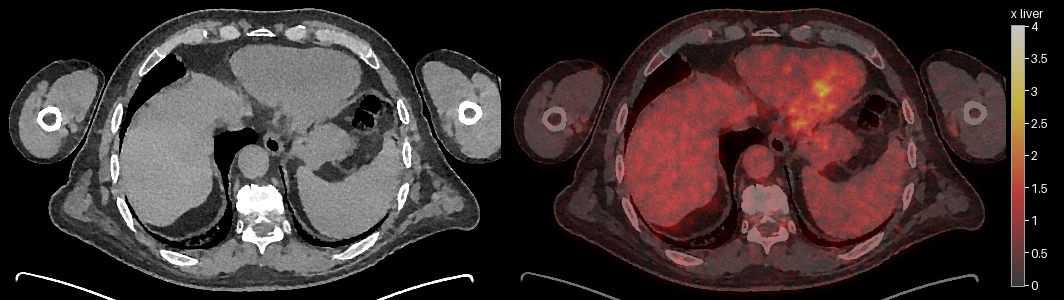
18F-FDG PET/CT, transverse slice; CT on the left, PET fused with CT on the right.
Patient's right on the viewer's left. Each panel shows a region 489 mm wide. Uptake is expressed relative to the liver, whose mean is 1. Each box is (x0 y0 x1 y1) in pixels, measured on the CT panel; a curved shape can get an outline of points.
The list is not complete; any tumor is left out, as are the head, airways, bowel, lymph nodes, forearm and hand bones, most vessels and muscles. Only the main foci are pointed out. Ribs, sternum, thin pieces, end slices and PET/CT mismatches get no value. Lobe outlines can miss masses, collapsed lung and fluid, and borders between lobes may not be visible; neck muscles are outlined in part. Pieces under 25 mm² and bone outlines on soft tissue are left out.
Level of the lung bases and upper abdomen.
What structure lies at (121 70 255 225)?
Liver, mean uptake on this slice 1.0 times the whole liver's mean.
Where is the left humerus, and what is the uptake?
At (459 101 482 124); mean uptake 0.2 times the liver's.
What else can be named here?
Aorta: (238 144 269 178); mean uptake 0.9 times the liver's
Right ventricle: (235 49 336 104); mean uptake 0.8 times the liver's
Stomach: (293 122 352 170); mean uptake 0.9 times the liver's
Sternum: (249 28 272 36)
Left ribs: (361 49 379 68) and (398 100 408 124) and (403 143 409 167) and (398 183 408 210) and (284 220 292 235) and outline 377,232 373,244 360,253 346,259 334,257 334,255 342,254 350,246 362,242
Right middle lobe: outline 168,54 174,54 183,69 127,112 130,99 145,74; mean uptake 0.2 times the liver's
Left ventricle: (327 65 351 88)
Vertebrae (parts of two levels): (237 185 283 211) and (244 228 254 234) and (273 228 282 233) and (243 234 282 253)
Right lower lobe: (216 128 257 184) and outline 228,208 229,229 215,244 195,248 173,247 152,235 173,243 200,239 218,227 and (121 113 129 136); mean uptake 0.2 times the liver's
Right deep back muscles: (204 243 257 271); mean uptake 0.3 times the liver's
Right humerus: (36 105 61 130); mean uptake 0.3 times the liver's
Right ribs: (140 49 163 74) and (112 105 122 131) and (110 155 119 182) and (116 198 135 231) and (236 219 243 233) and (161 251 197 265)
Left deep back muscles: (266 245 323 271); mean uptake 0.2 times the liver's
Inferior vena cava: (218 108 246 129); mean uptake 1.1 times the liver's
Myocardium: (289 55 359 128); mean uptake 1.7 times the liver's
Spleen: (297 137 401 238); mean uptake 0.8 times the liver's
Left lower lobe: outline 296,225 321,242 343,242 361,236 378,225 375,230 358,241 333,247 305,241